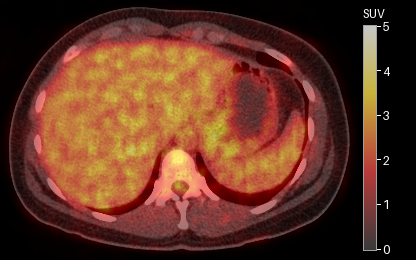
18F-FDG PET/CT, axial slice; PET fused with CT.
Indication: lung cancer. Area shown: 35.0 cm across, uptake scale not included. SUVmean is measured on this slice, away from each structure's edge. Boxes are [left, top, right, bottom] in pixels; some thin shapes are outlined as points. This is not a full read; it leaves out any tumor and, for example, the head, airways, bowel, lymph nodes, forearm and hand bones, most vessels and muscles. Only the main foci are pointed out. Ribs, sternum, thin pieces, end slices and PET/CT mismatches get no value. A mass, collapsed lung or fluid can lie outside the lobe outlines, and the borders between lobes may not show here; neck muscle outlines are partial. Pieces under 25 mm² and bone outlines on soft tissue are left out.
Lower chest and upper abdomen.
The liver is at [41, 37, 237, 207], SUVmean about 2.6. Left lower lobe at outline 198,154 209,175 220,185 246,194 274,188 287,178 298,160 299,164 293,176 270,199 260,204 240,204 221,198 210,190 206,177 198,168 and [300, 86, 306, 116] and [258, 59, 271, 65] and [280, 66, 290, 72] and [303, 126, 306, 147]. The right lower lobe is at outline 157,159 159,165 153,188 140,204 122,213 101,212 126,205 139,197 154,172. Left upper lobe at [258, 53, 285, 67]. Spleen [210, 111, 302, 190]: SUVmean about 2.5, similar to the liver. The stomach is at [194, 59, 279, 159], SUVmean about 1.8, below the liver. The aorta is at [175, 128, 197, 148], SUVmean about 2.5, similar to the liver. Left deep back muscles, [187, 202, 242, 233], SUVmean about 1.0. Right deep back muscles, [124, 205, 177, 233], SUVmean about 1.0. Vertebrae (parts of two levels), [157, 151, 199, 204] and [175, 200, 188, 227], SUVmean about 2.8. Right ribs: [64, 46, 79, 61] and [35, 93, 43, 112] and [35, 136, 40, 153] and [49, 179, 65, 199] and [146, 181, 161, 203] and [93, 213, 116, 221]. Left ribs: [267, 49, 291, 65] and [303, 82, 313, 101] and [307, 119, 313, 141] and [289, 160, 305, 185] and [199, 177, 217, 199] and [250, 202, 274, 213].